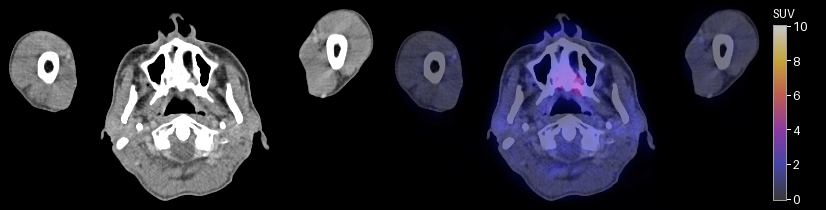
[18F]FDG PET/CT, axial slice; left: CT; right: fused PET/CT.
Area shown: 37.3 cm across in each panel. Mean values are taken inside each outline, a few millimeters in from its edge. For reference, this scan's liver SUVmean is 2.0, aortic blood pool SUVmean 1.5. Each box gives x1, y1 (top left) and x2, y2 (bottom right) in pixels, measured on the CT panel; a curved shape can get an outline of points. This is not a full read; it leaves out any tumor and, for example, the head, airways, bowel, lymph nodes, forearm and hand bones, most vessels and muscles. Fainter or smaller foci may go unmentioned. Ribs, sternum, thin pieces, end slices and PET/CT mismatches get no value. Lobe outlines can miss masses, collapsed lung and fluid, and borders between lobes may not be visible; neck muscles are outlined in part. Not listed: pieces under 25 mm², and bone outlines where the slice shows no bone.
Level of the upper cervical spine.
Left humerus, x1=327 y1=33 x2=346 y2=69, mean SUV 0.4. Right humerus x1=38 y1=51 x2=58 y2=83: mean SUV 0.3. The cervical vertebrae (parts of two levels) are at outline 180,116 190,117 209,130 216,131 211,141 208,144 204,142 193,127 181,122 159,142 155,142 152,133 164,123 and x1=177 y1=125 x2=188 y2=139, mean SUV 1.5.
There is a focus of increased uptake at the level of the upper neck, near the midline, in front of the spine (SUV up to 4.1 here), at x1=167 y1=68 x2=198 y2=96.